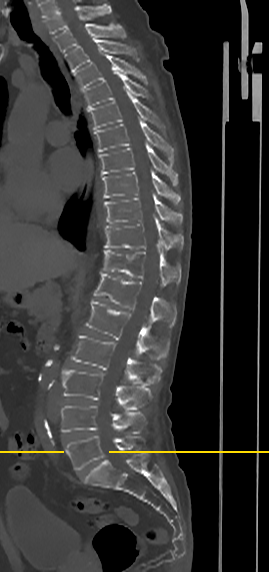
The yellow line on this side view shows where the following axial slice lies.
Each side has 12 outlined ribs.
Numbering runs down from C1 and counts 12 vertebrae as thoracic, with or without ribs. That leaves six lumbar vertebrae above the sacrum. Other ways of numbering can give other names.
Level: L6.
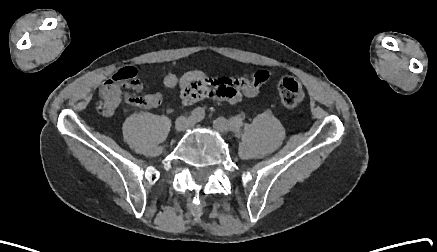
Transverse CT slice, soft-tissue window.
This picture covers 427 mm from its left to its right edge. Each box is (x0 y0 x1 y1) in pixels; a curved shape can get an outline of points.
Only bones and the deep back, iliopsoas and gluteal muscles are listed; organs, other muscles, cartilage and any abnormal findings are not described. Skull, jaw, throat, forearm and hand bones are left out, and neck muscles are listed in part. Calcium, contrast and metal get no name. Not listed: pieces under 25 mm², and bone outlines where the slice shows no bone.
| Structure | Location |
|---|---|
| L6 vertebra | (170 130 235 169) and (205 177 224 193) and (181 176 193 192) and (194 188 198 202) |
| left ilium | outline 328,114 336,114 341,119 344,130 339,138 307,153 279,173 267,191 260,216 256,222 251,222 247,199 259,171 303,145 |
| right ilium | outline 62,108 72,110 84,129 99,142 119,156 137,163 146,194 140,218 136,218 128,204 118,171 100,153 58,129 56,117 |
| sacrum | (141 166 160 184) and (241 170 252 185) |
| left deep back muscles | (204 198 245 233) |
| right deep back muscles | (149 186 191 230) |
| right gluteus maximus | (116 200 125 208) |
| left gluteus medius | outline 324,146 331,146 331,153 322,164 279,201 270,201 270,191 275,183 297,161 |
| right gluteus medius | outline 66,138 79,141 106,161 122,182 123,194 116,193 89,170 69,150 |
| left psoas | (238 114 280 156) |
| left iliacus | outline 314,123 316,128 305,140 279,159 263,164 266,158 276,154 295,135 305,131 |
| right psoas | (124 114 169 153) |
| right iliacus | (93 132 125 154) |